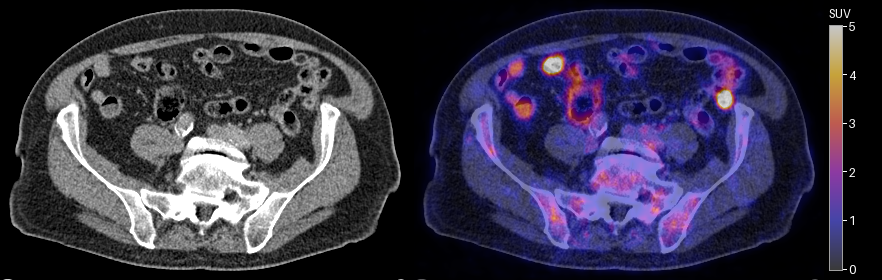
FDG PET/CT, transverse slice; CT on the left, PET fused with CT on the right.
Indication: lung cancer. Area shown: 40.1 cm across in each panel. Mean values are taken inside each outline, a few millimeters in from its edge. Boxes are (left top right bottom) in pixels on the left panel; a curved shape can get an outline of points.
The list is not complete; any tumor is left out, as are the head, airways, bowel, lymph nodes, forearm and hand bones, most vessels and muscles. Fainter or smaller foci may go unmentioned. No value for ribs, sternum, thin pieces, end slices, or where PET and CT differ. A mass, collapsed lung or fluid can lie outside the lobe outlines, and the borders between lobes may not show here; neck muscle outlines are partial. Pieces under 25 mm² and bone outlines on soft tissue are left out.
Pelvic level.
Left iliac artery at (227 125 250 147). Right iliac artery (174 113 192 136): SUVmean 1.4. Left iliac vein: (207 125 237 144). Right iliac vein at (173 136 184 152). Left deep back muscles (208 225 240 252): SUVmean 0.9. Right deep back muscles, (159 224 197 249), SUVmean 0.9. Left gluteus maximus, outline 325,210 332,213 317,226 280,246 271,244 276,234, SUVmean 0.6. The right gluteus maximus is at outline 76,211 93,214 116,225 129,236 129,241 122,243 114,240 112,236 82,223 73,215, SUVmean 0.6. Left gluteus medius outline 342,131 352,136 357,153 358,172 354,186 295,223 281,226 282,214 293,199 333,163: SUVmean 0.6. The right gluteus medius is at outline 50,142 58,142 77,167 123,205 129,219 126,223 117,223 84,206 53,183 47,167, SUVmean 0.5. Left iliacus, outline 316,117 320,119 321,127 320,161 297,181 279,189 271,179 298,157 309,157 313,153 311,139, SUVmean 0.7. Left psoas (248 124 283 159): SUVmean 0.7. Right psoas, (133 125 173 161), SUVmean 0.7. Right iliacus outline 85,144 122,173 135,177 138,184 125,186 105,175 91,163 85,153: SUVmean 0.6. The left ilium is at outline 324,102 338,110 327,163 290,197 273,224 266,243 255,252 248,252 244,235 247,217 255,213 274,191 284,193 300,184 321,161 321,105, SUVmean 1.6. The right ilium is at outline 71,102 76,102 78,107 78,138 84,156 117,187 137,191 141,203 150,213 155,230 153,247 138,243 130,232 130,214 121,197 88,170 62,138 57,116, SUVmean 1.6. Sacrum outline 257,182 267,190 261,204 245,212 235,223 219,216 206,227 201,227 203,233 199,232 201,225 193,223 187,216 181,220 164,218 158,210 148,207 141,196 141,190 147,190 176,196 181,194 200,201 193,202 193,215 199,222 207,222 218,205 202,201 216,204 224,200 235,204 242,198 256,198 261,191: SUVmean 1.4. Vertebra, (170 137 248 192) and (224 187 240 197), SUVmean 2.2.
Further areas of uptake in the abdomen or pelvis: (129 56 147 73) and (303 90 317 107); highest among them: peak above SUV 5, the top of the scale.